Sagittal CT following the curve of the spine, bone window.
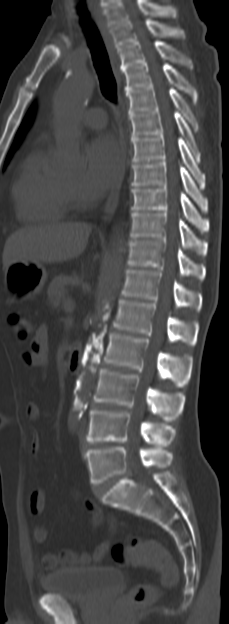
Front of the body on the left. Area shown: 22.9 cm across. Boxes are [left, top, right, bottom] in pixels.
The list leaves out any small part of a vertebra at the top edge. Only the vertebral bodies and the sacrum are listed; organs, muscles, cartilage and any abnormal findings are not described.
[{"structure": "T1", "location": "[107, 5, 126, 23]"}, {"structure": "T2", "location": "[112, 24, 134, 44]"}, {"structure": "T3", "location": "[120, 45, 143, 65]"}, {"structure": "T4", "location": "[126, 66, 151, 87]"}, {"structure": "T5", "location": "[127, 88, 156, 110]"}, {"structure": "T6", "location": "[130, 112, 161, 134]"}, {"structure": "T7", "location": "[133, 138, 164, 161]"}, {"structure": "T8", "location": "[133, 165, 165, 185]"}, {"structure": "T9", "location": "[133, 189, 165, 209]"}, {"structure": "T10", "location": "[132, 213, 165, 236]"}, {"structure": "T11", "location": "[129, 240, 164, 266]"}, {"structure": "T12", "location": "[123, 270, 159, 299]"}, {"structure": "L1", "location": "[115, 300, 154, 332]"}, {"structure": "L2", "location": "[105, 334, 146, 368]"}, {"structure": "L3", "location": "[94, 370, 137, 404]"}, {"structure": "L4", "location": "[88, 411, 128, 440]"}, {"structure": "L5", "location": "[86, 447, 125, 482]"}, {"structure": "sacrum and coccyx", "location": "[102, 471, 198, 608]"}]